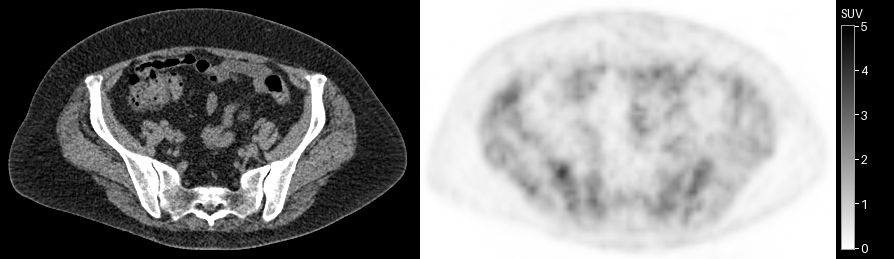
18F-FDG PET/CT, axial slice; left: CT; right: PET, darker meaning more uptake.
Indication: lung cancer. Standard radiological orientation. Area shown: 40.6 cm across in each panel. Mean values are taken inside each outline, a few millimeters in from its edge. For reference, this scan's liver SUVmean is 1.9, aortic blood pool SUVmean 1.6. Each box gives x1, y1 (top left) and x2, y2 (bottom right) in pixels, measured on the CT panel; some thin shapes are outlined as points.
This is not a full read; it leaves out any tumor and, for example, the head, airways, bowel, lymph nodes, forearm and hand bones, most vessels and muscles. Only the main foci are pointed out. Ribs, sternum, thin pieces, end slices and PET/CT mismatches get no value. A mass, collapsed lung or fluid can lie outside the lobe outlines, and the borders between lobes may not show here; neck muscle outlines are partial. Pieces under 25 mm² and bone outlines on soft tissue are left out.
Pelvis.
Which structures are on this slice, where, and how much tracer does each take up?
The right iliac artery is at x1=160 y1=120 x2=167 y2=126. The left iliac vein is at x1=246 y1=143 x2=258 y2=156. Right iliac vein at x1=163 y1=127 x2=175 y2=140. The left deep back muscles are at x1=219 y1=218 x2=244 y2=231, SUVmean 0.9. Right deep back muscles x1=177 y1=215 x2=205 y2=230: SUVmean 0.8. The left gluteus maximus is at outline 319,181 324,181 324,185 309,207 298,216 280,222 291,201 306,187, SUVmean 1.2. Right gluteus maximus, outline 96,178 115,184 146,214 164,223 164,227 143,222 123,211 100,190, SUVmean 1.4. The left gluteus medius is at outline 334,97 344,101 352,118 355,137 352,153 291,193 289,186 300,161 330,128, SUVmean 1.2. Right gluteus medius outline 65,117 73,120 89,143 124,167 133,190 95,171 80,168 63,156 57,126 60,118: SUVmean 1.4. The right gluteus minimus is at outline 83,94 87,98 88,122 110,150 89,139 80,125 79,100. The left iliopsoas is at outline 306,92 312,95 315,109 312,125 290,153 274,159 269,156 271,149 263,148 254,139 257,127 270,121 278,129 278,140 281,140 299,117, SUVmean 1.0. Right iliopsoas x1=102 y1=103 x2=162 y2=154: SUVmean 0.8. Left ilium, outline 313,74 325,77 321,92 324,122 296,160 281,210 266,220 263,219 266,202 263,183 269,173 268,166 292,154 313,125 316,109 311,84 306,79 306,75, SUVmean 2.1. The right ilium is at outline 89,75 101,75 101,113 111,136 134,154 155,161 152,166 158,177 158,217 149,213 140,202 122,155 92,126 91,97 85,82, SUVmean 2.2. The sacrum is at x1=154 y1=163 x2=267 y2=225, SUVmean 1.9.